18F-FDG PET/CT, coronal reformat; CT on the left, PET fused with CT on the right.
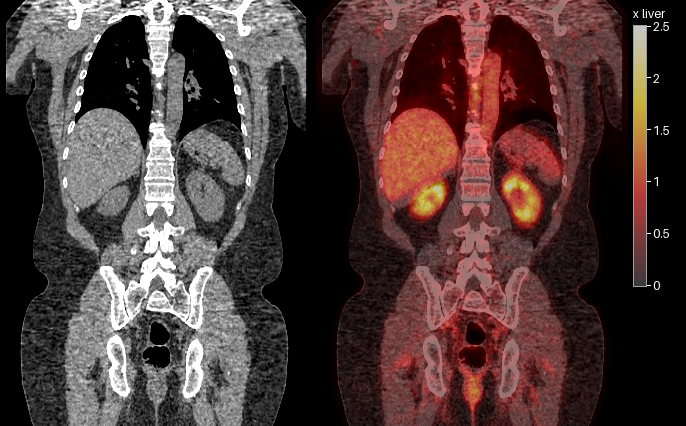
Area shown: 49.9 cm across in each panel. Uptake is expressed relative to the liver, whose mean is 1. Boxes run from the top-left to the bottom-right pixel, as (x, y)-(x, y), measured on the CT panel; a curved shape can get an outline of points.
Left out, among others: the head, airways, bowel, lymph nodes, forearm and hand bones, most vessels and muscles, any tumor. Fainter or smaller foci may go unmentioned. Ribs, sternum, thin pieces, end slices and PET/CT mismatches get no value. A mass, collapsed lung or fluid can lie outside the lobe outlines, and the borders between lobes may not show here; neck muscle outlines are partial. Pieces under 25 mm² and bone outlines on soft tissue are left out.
The plane lies in the back part of the trunk.
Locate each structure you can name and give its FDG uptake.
[{"structure": "right adrenal gland", "location": "(135, 171)-(139, 178)"}, {"structure": "left kidney", "location": "(185, 173)-(223, 222)", "uptake": "mean uptake 1.5 times the liver's"}, {"structure": "right kidney", "location": "(96, 186)-(129, 216)", "uptake": "mean uptake 1.6 times the liver's"}, {"structure": "liver", "location": "(66, 110)-(141, 208)", "uptake": "here 1.1 times the whole liver's mean"}, {"structure": "left lower lobe", "location": "(180, 66)-(240, 141)", "uptake": "mean uptake 0.3 times the liver's"}, {"structure": "right lower lobe", "location": "(75, 67)-(151, 148)", "uptake": "mean uptake 0.4 times the liver's"}, {"structure": "left upper lobe", "location": "(172, 18)-(231, 81)", "uptake": "mean uptake 0.3 times the liver's"}, {"structure": "right upper lobe", "location": "(85, 18)-(146, 81)", "uptake": "mean uptake 0.3 times the liver's"}, {"structure": "spleen", "location": "(183, 130)-(244, 186)", "uptake": "mean uptake 0.7 times the liver's"}, {"structure": "aorta", "location": "(166, 54)-(184, 138)", "uptake": "mean uptake 1.0 times the liver's"}, {"structure": "pulmonary artery", "location": "(191, 76)-(196, 82)"}, {"structure": "left deep back muscles", "location": "(171, 247)-(190, 267)", "uptake": "mean uptake 0.3 times the liver's"}, {"structure": "left gluteus maximus", "location": "(214, 318)-(246, 425)", "uptake": "mean uptake 0.3 times the liver's"}, {"structure": "right gluteus maximus", "location": "(66, 332)-(98, 425)", "uptake": "mean uptake 0.3 times the liver's"}, {"structure": "left gluteus medius", "location": "(204, 275)-(231, 358)", "uptake": "mean uptake 0.3 times the liver's"}, {"structure": "right gluteus medius", "location": "(71, 272)-(106, 355)", "uptake": "mean uptake 0.3 times the liver's"}, {"structure": "left psoas", "location": "(175, 189)-(192, 227)", "uptake": "mean uptake 0.2 times the liver's"}, {"structure": "right psoas", "location": "(124, 190)-(143, 239)", "uptake": "mean uptake 0.2 times the liver's"}, {"structure": "left hip bone", "location": "(182, 338)-(203, 397)", "uptake": "mean uptake 0.3 times the liver's"}, {"structure": "left ilium", "location": "(185, 266)-(212, 328)", "uptake": "mean uptake 0.4 times the liver's"}, {"structure": "right hip bone", "location": "(106, 334)-(129, 397)", "uptake": "mean uptake 0.3 times the liver's"}, {"structure": "right ilium", "location": "(99, 265)-(128, 331)", "uptake": "mean uptake 0.4 times the liver's"}, {"structure": "sacrum", "location": "(146, 281)-(189, 321) and (124, 281)-(148, 318)", "uptake": "mean uptake 0.4 times the liver's"}, {"structure": "left scapula", "location": "outline (243, 0) (253, 0) (246, 7) (242, 16) (243, 24) (249, 26) (246, 36) (240, 36) (235, 16) (219, 9) (233, 9)", "uptake": "mean uptake 0.3 times the liver's"}, {"structure": "right scapula", "location": "(68, 0)-(95, 30)", "uptake": "mean uptake 0.3 times the liver's"}, {"structure": "vertebrae (parts of 15 levels)", "location": "(135, 0)-(139, 2) and (144, 0)-(171, 8) and (143, 7)-(172, 24) and (148, 26)-(168, 40) and (149, 41)-(167, 55) and (150, 57)-(166, 71) and (153, 72)-(162, 75) and (150, 123)-(161, 126) and (150, 127)-(168, 142) and (147, 145)-(173, 160) and (144, 162)-(173, 179) and (144, 183)-(173, 201) and (146, 203)-(156, 214) and (161, 203)-(172, 214) and (138, 223)-(182, 251) and (143, 242)-(148, 252) and (169, 242)-(172, 251) and (131, 247)-(135, 254) and (147, 252)-(170, 271) and outline (144, 261) (147, 272) (153, 272) (159, 268) (163, 272) (168, 272) (171, 275) (170, 279) (165, 282) (157, 271) (150, 280) (147, 280) (144, 277) (144, 272) (141, 271) (141, 264) and (171, 262)-(174, 270)", "uptake": "mean uptake 0.6 times the liver's"}, {"structure": "right ribs", "location": "outline (131, 10) (140, 10) (142, 14) (139, 14) (138, 15) (136, 15) (135, 14) (127, 14) (126, 15) (122, 15) (120, 18) (115, 19) (114, 21) (108, 22) (108, 19) (111, 18) (112, 16) (119, 16) (120, 15) (125, 15) (127, 12) (130, 12) and (145, 25)-(147, 30) and (94, 35)-(99, 41) and (84, 53)-(91, 60) and (80, 70)-(85, 78) and (77, 86)-(82, 94) and (74, 101)-(79, 112) and (68, 122)-(73, 132) and (63, 148)-(67, 159) and (63, 179)-(65, 186) and (74, 205)-(76, 210)"}, {"structure": "left ribs", "location": "(178, 9)-(190, 14) and (196, 16)-(211, 25) and (170, 25)-(173, 30) and (216, 34)-(224, 40) and (225, 50)-(231, 58) and (230, 66)-(235, 75) and (235, 85)-(240, 94) and (237, 104)-(243, 113) and (241, 123)-(246, 135) and (246, 148)-(249, 159) and (247, 176)-(249, 185) and (237, 203)-(240, 208)"}]
On PET there is increased uptake at (190, 180)-(197, 189) and (208, 211)-(212, 214), in or next to the left kidney (highest among them: peak above 2.5 times the liver's mean, the top of the scale). On PET there is increased uptake at (116, 186)-(125, 197), in or next to the right kidney (peak uptake 2.3 times the liver's mean).